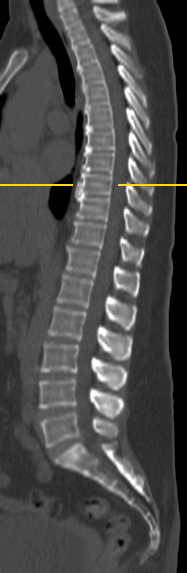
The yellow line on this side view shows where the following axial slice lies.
The line crosses the T9 vertebral body.
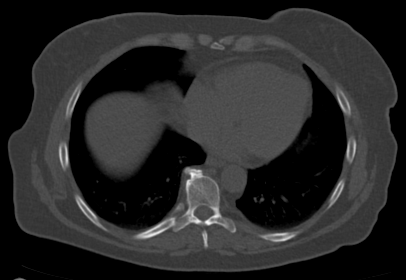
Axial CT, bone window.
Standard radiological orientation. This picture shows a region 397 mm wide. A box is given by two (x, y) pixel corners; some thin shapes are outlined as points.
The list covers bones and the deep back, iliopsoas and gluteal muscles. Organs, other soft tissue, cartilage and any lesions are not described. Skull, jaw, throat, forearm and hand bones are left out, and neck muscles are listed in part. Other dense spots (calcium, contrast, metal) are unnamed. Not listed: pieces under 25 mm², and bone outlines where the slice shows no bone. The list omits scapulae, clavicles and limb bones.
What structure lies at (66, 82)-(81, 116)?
Right 6th rib.
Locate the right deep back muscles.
At (156, 226)-(201, 248).
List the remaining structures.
Left 9th rib: (260, 231)-(299, 241)
Left deep back muscles: (210, 228)-(255, 250)
Left 8th rib: (328, 179)-(344, 207)
Left 7th rib: (347, 135)-(355, 162)
T9 vertebra: (173, 168)-(235, 231)
Right 8th rib: (74, 194)-(105, 230)
Part of T8: (202, 231)-(207, 247)
Left 6th rib: (336, 85)-(350, 113)
Right 7th rib: (59, 140)-(67, 168)
Right 9th rib: outline (180, 204) (184, 207) (170, 227) (149, 238) (133, 238) (136, 234) (147, 231) (173, 215)